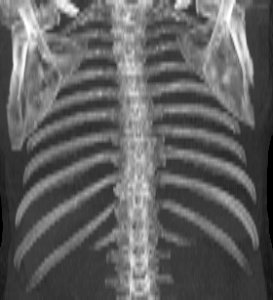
CT, coronal projection of the back half of the rib cage (maximum intensity).
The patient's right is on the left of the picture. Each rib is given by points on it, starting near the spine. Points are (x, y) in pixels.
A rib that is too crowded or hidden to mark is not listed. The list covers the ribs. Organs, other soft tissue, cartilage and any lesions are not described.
Right 1st rib: (100, 7) (78, 15)
Left 1st rib: (159, 7) (179, 9)
Right 2nd rib: (99, 17) (59, 34)
Left 2nd rib: (158, 16) (199, 22)
Right 3rd rib: (100, 34) (79, 37)
Left 3rd rib: (157, 31) (178, 30)
Right 4th rib: (100, 51)
Left 4th rib: (158, 48) (177, 46)
Right 5th rib: (101, 72) (81, 76)
Left 5th rib: (159, 66) (180, 66)
Right 6th rib: (103, 91) (83, 97) (63, 103)
Left 6th rib: (161, 89) (182, 85) (203, 89)
Right 7th rib: (106, 114) (85, 116) (65, 122)
Left 7th rib: (164, 110) (185, 110) (205, 113)
Right 8th rib: (108, 135) (88, 139) (67, 148)
Left 8th rib: (166, 130) (187, 130) (208, 137)
Right 9th rib: (109, 155) (89, 163) (67, 174)
Left 9th rib: (168, 151) (189, 155) (209, 162)
Right 10th rib: (109, 180) (87, 193) (66, 206)
Left 10th rib: (167, 176) (188, 183) (208, 191)
Right 11th rib: (107, 212) (87, 230) (66, 247)
Left 11th rib: (166, 203) (187, 214) (208, 226)
Right 12th rib: (108, 239)
Left 12th rib: (166, 234) (187, 241)